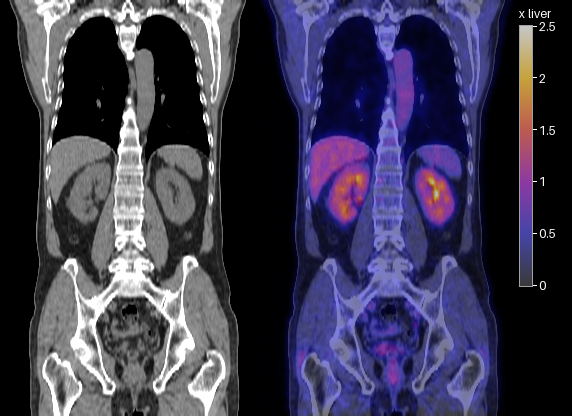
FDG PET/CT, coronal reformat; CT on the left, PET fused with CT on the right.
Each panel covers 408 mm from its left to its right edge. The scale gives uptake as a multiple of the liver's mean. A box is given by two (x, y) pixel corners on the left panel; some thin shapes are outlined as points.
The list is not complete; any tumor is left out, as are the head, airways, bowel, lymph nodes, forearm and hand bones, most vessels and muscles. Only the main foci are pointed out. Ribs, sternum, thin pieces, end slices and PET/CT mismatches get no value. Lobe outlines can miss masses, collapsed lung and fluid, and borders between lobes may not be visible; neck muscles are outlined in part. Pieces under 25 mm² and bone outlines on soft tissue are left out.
The plane lies in the back part of the trunk.
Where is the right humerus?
At (33, 0)-(45, 12).
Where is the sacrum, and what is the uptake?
At (96, 272)-(166, 309); mean uptake 0.4 times the liver's.
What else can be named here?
Left ribs: (152, 9)-(173, 18) and (138, 25)-(140, 30) and (181, 25)-(190, 33) and (191, 41)-(198, 52) and (196, 56)-(201, 68) and (197, 75)-(202, 83) and (200, 94)-(206, 105) and (204, 113)-(208, 124) and (208, 134)-(212, 146) and (210, 163)-(213, 174) and (209, 194)-(211, 205)
Left upper lobe: (136, 16)-(196, 83); mean uptake 0.2 times the liver's
Right deep back muscles: (106, 0)-(121, 8); mean uptake 0.4 times the liver's
Right ilium, acetabulum and ischium: outline (66, 260) (74, 260) (76, 263) (77, 287) (82, 296) (86, 300) (91, 300) (92, 297) (95, 297) (96, 306) (101, 310) (94, 322) (94, 331) (100, 350) (102, 368) (115, 385) (112, 393) (103, 393) (103, 385) (99, 378) (83, 365) (80, 350) (72, 346) (71, 341) (75, 337) (78, 327) (78, 307) (72, 278) (63, 268); mean uptake 0.3 times the liver's
Right gluteus medius: (41, 272)-(71, 356); mean uptake 0.3 times the liver's
Left gluteus maximus: (221, 319)-(225, 340)
Left psoas: (144, 191)-(166, 262); mean uptake 0.3 times the liver's
Left gluteus minimus: outline (186, 310) (193, 324) (199, 328) (199, 331) (205, 338) (206, 346) (203, 349) (202, 346) (199, 346) (186, 321)
Vertebrae (parts of 15 levels): (122, 0)-(133, 12) and (130, 6)-(150, 21) and (106, 9)-(124, 21) and (121, 25)-(124, 27) and (119, 28)-(135, 46) and (122, 44)-(133, 55) and (127, 56)-(131, 58) and (128, 100)-(131, 102) and (125, 109)-(133, 115) and (122, 116)-(137, 133) and (119, 134)-(140, 149) and (117, 153)-(141, 168) and (115, 172)-(143, 190) and (114, 194)-(143, 212) and (114, 216)-(142, 234) and (115, 238)-(129, 252) and (130, 238)-(145, 249) and (133, 250)-(136, 252) and (109, 256)-(153, 274); mean uptake 0.5 times the liver's
Right iliopsoas: (78, 269)-(96, 296)
Left ilium, acetabulum and ischium: outline (185, 256) (195, 256) (197, 263) (185, 278) (182, 294) (184, 321) (187, 331) (190, 332) (193, 346) (185, 353) (181, 365) (175, 368) (170, 377) (167, 378) (164, 390) (161, 390) (160, 393) (155, 393) (152, 382) (163, 371) (170, 331) (169, 319) (160, 310) (166, 299) (167, 291) (175, 294) (181, 287); mean uptake 0.3 times the liver's
Left femur: (188, 350)-(225, 415) and (187, 347)-(192, 356); mean uptake 0.2 times the liver's
Left lower lobe: (146, 69)-(209, 155); mean uptake 0.2 times the liver's
Right clavicle: (68, 0)-(74, 2)
Left humerus: (210, 0)-(223, 8)
Left deep back muscles: (133, 0)-(147, 8)
Right psoas: (92, 194)-(111, 268); mean uptake 0.3 times the liver's
Liver: (49, 138)-(110, 202); here 1.1 times the whole liver's mean
Right upper lobe: (63, 19)-(121, 90); mean uptake 0.2 times the liver's
Right lower lobe: (53, 56)-(127, 149); mean uptake 0.3 times the liver's
Left kidney: (156, 169)-(195, 224); mean uptake 1.2 times the liver's
Left scapula: outline (186, 0) (209, 0) (213, 9) (220, 9) (220, 15) (217, 19) (220, 74) (214, 102) (211, 102) (213, 69) (207, 28) (201, 18) (193, 15) (192, 12) (188, 12) (185, 5); mean uptake 0.3 times the liver's
Left clavicle: (178, 0)-(185, 5)
Left gluteus medius: (185, 269)-(224, 349); mean uptake 0.3 times the liver's
Right scapula: outline (46, 0) (58, 0) (59, 3) (62, 0) (67, 0) (69, 3) (66, 15) (58, 18) (57, 21) (53, 21) (49, 31) (47, 83) (50, 91) (50, 102) (47, 102) (42, 83) (42, 78) (45, 77) (46, 31) (40, 15) (40, 9) (44, 8); mean uptake 0.3 times the liver's
Right ribs: (80, 9)-(107, 21) and (116, 25)-(118, 33) and (65, 28)-(73, 40) and (59, 47)-(65, 58) and (58, 66)-(62, 74) and (58, 81)-(62, 93) and (56, 97)-(61, 108) and (51, 116)-(56, 130) and (47, 141)-(51, 152) and (46, 166)-(49, 177) and (47, 197)-(50, 209)
Right kidney: (68, 163)-(110, 224); mean uptake 1.2 times the liver's
Left iliacus: (169, 272)-(179, 290)
Aorta: (135, 50)-(154, 130); mean uptake 0.8 times the liver's
Right femur: (42, 353)-(81, 415) and (73, 347)-(83, 359); mean uptake 0.2 times the liver's
Spleen: (157, 144)-(202, 177); mean uptake 0.7 times the liver's
Right gluteus minimus: outline (73, 310) (77, 313) (74, 334) (65, 349) (62, 349) (61, 352) (53, 352) (69, 331)
Increased uptake in or close to the left kidney lies at (171, 178)-(174, 184) and (175, 188)-(179, 199); highest among them: peak above 2.5 times the liver's mean, the top of the scale.